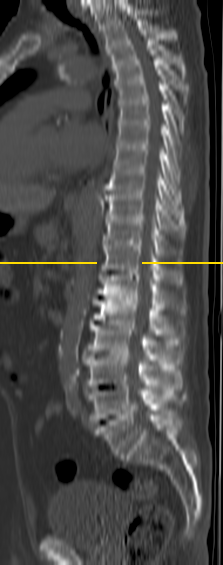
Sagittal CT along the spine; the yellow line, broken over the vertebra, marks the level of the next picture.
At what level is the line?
The slice is at T12.
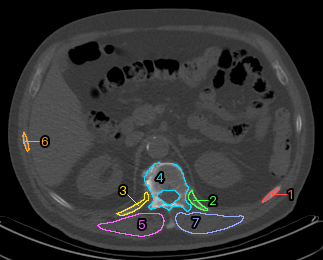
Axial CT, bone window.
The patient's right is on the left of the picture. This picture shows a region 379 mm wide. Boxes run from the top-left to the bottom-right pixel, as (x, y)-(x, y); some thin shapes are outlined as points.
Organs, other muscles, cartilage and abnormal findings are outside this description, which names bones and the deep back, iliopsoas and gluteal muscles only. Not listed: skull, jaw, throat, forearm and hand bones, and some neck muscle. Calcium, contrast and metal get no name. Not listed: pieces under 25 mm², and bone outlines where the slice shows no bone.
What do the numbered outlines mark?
1: left 11th rib
2: left 12th rib
3: right 12th rib
4: T12 vertebra
5: right deep back muscles
6: right 10th rib
7: left deep back muscles
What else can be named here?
Part of T11: (167, 221)-(173, 227)
Left 9th rib: (279, 76)-(287, 84)
Left 10th rib: (297, 116)-(301, 131)
Right 9th rib: (29, 87)-(38, 95)
Right 11th rib: (50, 193)-(71, 208)